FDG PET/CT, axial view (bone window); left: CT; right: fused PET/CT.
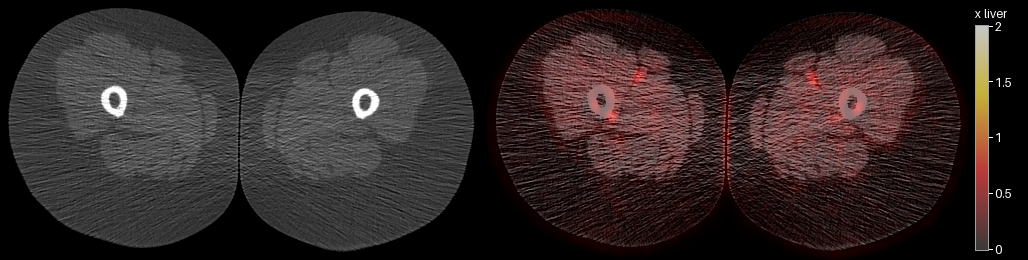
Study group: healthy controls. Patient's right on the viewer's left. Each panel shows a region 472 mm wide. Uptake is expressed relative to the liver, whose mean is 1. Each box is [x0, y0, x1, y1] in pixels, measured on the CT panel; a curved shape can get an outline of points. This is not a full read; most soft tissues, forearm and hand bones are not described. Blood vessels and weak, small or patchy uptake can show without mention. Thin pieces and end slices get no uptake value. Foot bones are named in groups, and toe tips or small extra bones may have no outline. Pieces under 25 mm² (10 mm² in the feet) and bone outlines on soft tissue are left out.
Thigh level.
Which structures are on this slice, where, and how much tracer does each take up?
[{"structure": "left femur", "location": "[351, 87, 380, 119]", "uptake": "about 0.3 x liver"}, {"structure": "right femur", "location": "[100, 84, 128, 117]", "uptake": "about 0.2 x liver"}]